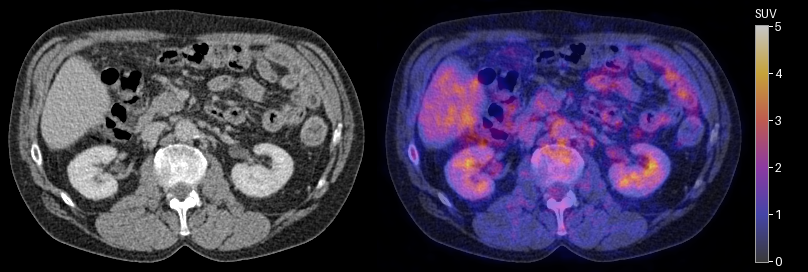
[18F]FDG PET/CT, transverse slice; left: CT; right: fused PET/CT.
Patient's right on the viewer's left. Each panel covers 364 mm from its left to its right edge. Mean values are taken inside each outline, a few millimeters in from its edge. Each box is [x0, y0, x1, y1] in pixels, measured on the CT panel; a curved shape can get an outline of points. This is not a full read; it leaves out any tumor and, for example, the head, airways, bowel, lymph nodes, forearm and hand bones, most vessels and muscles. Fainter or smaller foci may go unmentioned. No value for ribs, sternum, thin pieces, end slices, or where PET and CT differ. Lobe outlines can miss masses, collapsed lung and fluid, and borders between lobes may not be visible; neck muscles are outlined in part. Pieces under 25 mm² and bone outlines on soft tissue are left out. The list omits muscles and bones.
The slice passes through the abdomen.
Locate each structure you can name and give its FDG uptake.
The left kidney is at [231, 144, 292, 197], mean SUV 2.3, similar to the liver. Right kidney, [67, 145, 117, 198], mean SUV 2.2, similar to the liver. Liver, [41, 56, 109, 149], mean SUV 2.2. Pancreas [150, 92, 183, 115]: mean SUV 1.8, below the liver. Aorta [174, 119, 195, 140]: mean SUV 2.0, similar to the liver. IVC, [141, 122, 164, 140], mean SUV 1.8, below the liver.